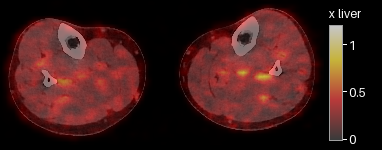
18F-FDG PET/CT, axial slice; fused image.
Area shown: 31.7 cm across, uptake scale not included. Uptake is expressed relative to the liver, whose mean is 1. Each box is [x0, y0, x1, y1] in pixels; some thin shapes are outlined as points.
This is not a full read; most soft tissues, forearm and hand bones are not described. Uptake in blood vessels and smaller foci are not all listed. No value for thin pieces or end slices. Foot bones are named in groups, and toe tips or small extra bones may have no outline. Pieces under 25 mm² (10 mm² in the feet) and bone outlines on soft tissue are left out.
The slice passes through the lower legs.
[{"structure": "left fibula", "location": "[269, 61, 282, 75]"}, {"structure": "right fibula", "location": "[42, 70, 56, 87]"}, {"structure": "left tibia", "location": "[231, 16, 259, 57]", "uptake": "about 0.1 x liver"}, {"structure": "right tibia", "location": "[57, 24, 85, 60]", "uptake": "about 0.1 x liver"}]